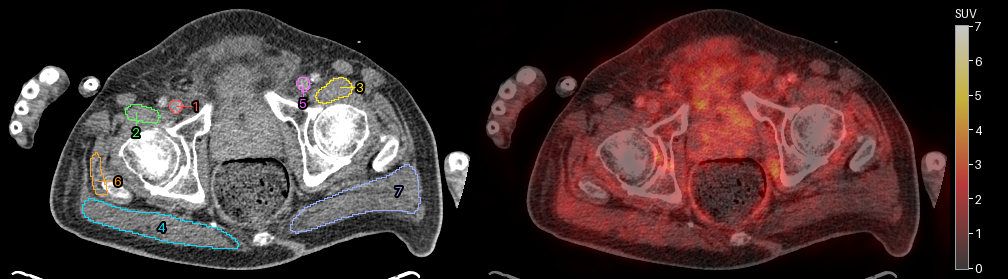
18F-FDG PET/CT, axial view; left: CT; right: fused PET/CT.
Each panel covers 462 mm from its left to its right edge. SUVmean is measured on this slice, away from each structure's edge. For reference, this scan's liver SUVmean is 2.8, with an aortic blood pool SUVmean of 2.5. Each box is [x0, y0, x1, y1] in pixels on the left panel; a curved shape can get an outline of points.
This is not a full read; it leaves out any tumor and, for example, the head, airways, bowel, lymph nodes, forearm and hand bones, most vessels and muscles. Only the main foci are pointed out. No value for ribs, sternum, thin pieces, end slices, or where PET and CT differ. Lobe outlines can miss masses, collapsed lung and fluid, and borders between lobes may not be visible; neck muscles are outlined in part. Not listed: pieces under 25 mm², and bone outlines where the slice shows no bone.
Pelvis.
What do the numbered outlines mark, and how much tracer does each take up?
1: right external iliac or femoral vein
2: right iliopsoas, SUVmean 0.9
3: left iliopsoas, SUVmean 1.4
4: right gluteus maximus, SUVmean 1.5
5: left femoral vein
6: right gluteus medius, SUVmean 1.5
7: left gluteus maximus, SUVmean 0.9
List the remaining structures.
Left femoral artery: [310, 72, 320, 82]
Right external iliac or femoral artery: [158, 97, 166, 106]
Right gluteus minimus: [102, 170, 107, 179]
Left acetabulum, superior pubic ramus and ischium: outline 267,90 301,106 320,107 317,116 310,119 306,127 309,143 332,154 349,157 349,162 318,185 307,185 298,135 267,105 264,100; SUVmean 1.3
Right hip bone around the acetabulum: outline 210,103 211,125 195,144 203,200 195,203 152,194 149,184 160,183 177,174 187,157 181,141 169,137 165,129 194,117; SUVmean 1.5
Coccyx or lowest sacrum: [255, 232, 269, 245]
Left femur: [313, 103, 371, 161] and [374, 135, 398, 170]; SUVmean 0.8
Right femur: [119, 129, 179, 189] and [103, 180, 129, 198]; SUVmean 0.8